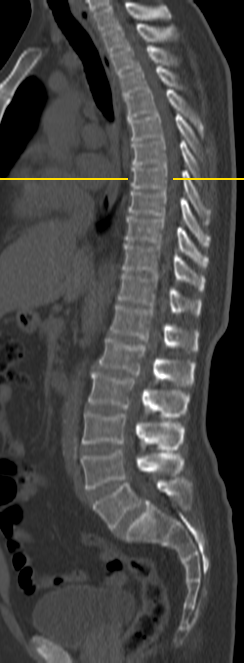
The yellow line on this side view shows where the following axial slice lies.
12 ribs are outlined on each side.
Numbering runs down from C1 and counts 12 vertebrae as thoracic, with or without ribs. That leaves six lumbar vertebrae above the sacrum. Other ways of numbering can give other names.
Level: T8.
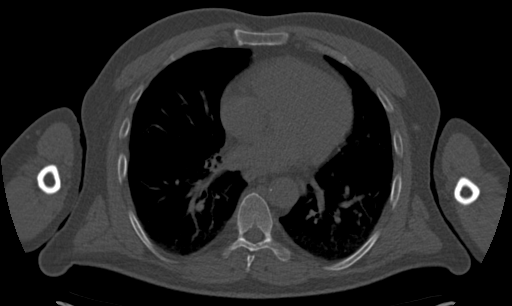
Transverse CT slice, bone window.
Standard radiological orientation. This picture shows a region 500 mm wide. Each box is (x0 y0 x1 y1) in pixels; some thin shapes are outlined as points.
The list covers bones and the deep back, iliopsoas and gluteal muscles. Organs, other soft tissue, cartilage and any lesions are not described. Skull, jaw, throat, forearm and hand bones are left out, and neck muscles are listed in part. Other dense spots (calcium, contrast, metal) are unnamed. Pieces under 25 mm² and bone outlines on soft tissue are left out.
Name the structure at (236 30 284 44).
Sternum.
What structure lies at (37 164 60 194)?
Right humerus.
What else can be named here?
Right 5th rib: (129 87 142 103)
Right 8th rib: (129 211 170 261)
Left deep back muscles: (255 252 300 278)
Part of T7: (246 255 254 269)
Left 6th rib: (394 131 402 157)
Left 5th rib: (377 88 393 110)
Left 7th rib: (391 175 400 209)
Right deep back muscles: (198 250 245 277)
Right 7th rib: (118 155 125 184)
Left humerus: (454 176 479 205)
Left 8th rib: outline 375,233 377,233 376,240 353,263 340,269 324,269 323,267 350,258
Right 6th rib: (120 119 130 138)
T8 vertebra: outline 251,193 256,193 267,204 271,216 271,238 287,250 290,255 287,260 280,260 270,247 251,251 248,247 238,246 227,257 221,254 221,250 240,235 238,210 243,199